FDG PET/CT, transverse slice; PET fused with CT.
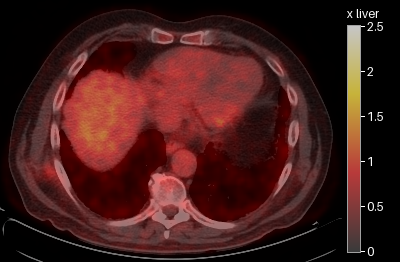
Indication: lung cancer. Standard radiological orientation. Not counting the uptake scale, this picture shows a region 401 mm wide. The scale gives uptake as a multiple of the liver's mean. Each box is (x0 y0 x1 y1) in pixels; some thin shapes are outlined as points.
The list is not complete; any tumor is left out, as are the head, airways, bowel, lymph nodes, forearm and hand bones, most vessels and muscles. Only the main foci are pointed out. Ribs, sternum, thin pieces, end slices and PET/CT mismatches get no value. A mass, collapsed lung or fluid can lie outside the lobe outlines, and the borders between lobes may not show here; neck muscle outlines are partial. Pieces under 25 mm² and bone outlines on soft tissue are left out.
Level of the lung bases and upper abdomen.
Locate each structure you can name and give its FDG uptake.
[{"structure": "liver", "location": "(62 70 149 169)", "uptake": "mean uptake on this slice 1.0 times the whole liver's mean"}, {"structure": "lower lobe of the left lung", "location": "(189 139 287 220)", "uptake": "about 0.4 x liver"}, {"structure": "lower lobe of the right lung", "location": "(60 130 165 219)", "uptake": "about 0.4 x liver"}, {"structure": "middle lobe of the right lung", "location": "outline 115,42 131,45 131,56 128,60 119,69 115,67 111,69 92,67 85,74 78,76 70,89 79,71 91,58 92,54 97,52 103,44", "uptake": "about 0.3 x liver"}, {"structure": "upper lobe of the left lung", "location": "(276 89 289 139)"}, {"structure": "heart muscle", "location": "outline 237,58 251,59 259,66 262,73 261,87 254,99 229,125 213,130 204,122 221,116 253,88 257,80 255,67 242,63 227,70 203,100 198,114 193,112 190,99 210,72", "uptake": "about 0.5 x liver"}, {"structure": "right atrium", "location": "(142 82 180 115)"}, {"structure": "left ventricle", "location": "(198 64 256 121)", "uptake": "about 0.6 x liver"}, {"structure": "right ventricle", "location": "(155 48 235 100)", "uptake": "about 0.7 x liver"}, {"structure": "aorta", "location": "(171 149 196 176)", "uptake": "about 0.8 x liver"}, {"structure": "IVC", "location": "(152 113 175 130)"}, {"structure": "left paraspinal muscles", "location": "(172 223 211 240)", "uptake": "about 0.3 x liver"}, {"structure": "right paraspinal muscles", "location": "(129 222 162 239)", "uptake": "about 0.3 x liver"}, {"structure": "sternum", "location": "(151 29 203 43)"}, {"structure": "vertebrae (parts of three levels)", "location": "(153 174 187 217) and (155 211 164 217) and (153 216 188 227) and (164 231 168 237)"}, {"structure": "right ribs", "location": "(68 54 85 75) and (53 86 64 111) and (51 126 59 147) and outline 55,161 60,164 63,169 69,183 70,194 74,201 60,180 56,171 and outline 151,203 153,205 153,211 149,216 125,225 111,223 135,218 145,212"}, {"structure": "left ribs", "location": "(267 60 283 75) and (288 87 296 105) and (288 122 298 146) and (274 164 290 195) and outline 187,200 192,208 205,218 234,225 231,227 214,227 202,223 192,217 186,210"}]